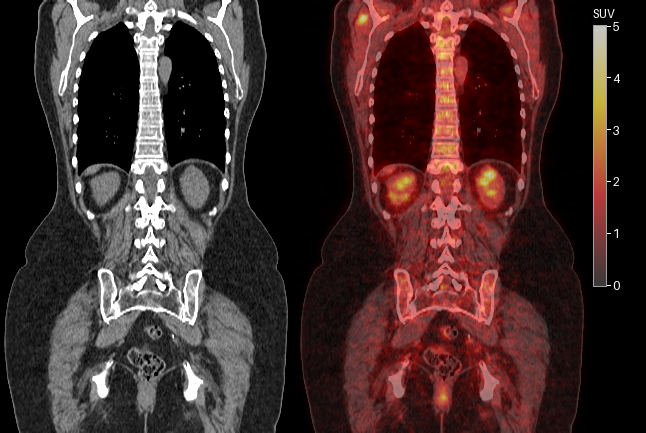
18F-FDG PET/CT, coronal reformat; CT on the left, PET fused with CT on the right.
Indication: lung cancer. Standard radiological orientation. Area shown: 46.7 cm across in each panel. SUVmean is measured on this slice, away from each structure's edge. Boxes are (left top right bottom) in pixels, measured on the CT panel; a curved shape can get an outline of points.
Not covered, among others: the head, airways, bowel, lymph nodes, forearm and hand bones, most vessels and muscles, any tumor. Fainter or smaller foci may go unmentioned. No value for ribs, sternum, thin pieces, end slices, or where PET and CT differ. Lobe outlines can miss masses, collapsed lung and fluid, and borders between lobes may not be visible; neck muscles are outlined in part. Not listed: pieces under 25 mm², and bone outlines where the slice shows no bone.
The plane lies in the back part of the trunk.
[{"structure": "left kidney", "location": "(180 165 208 207)", "uptake": "SUVmean 2.9"}, {"structure": "right kidney", "location": "(89 171 119 205)", "uptake": "SUVmean 2.7"}, {"structure": "liver", "location": "(84 165 98 173)"}, {"structure": "left lower lobe", "location": "(163 67 225 170)", "uptake": "SUVmean 0.6"}, {"structure": "right lower lobe", "location": "(76 67 138 171)", "uptake": "SUVmean 0.6"}, {"structure": "left upper lobe", "location": "(164 22 220 89)", "uptake": "SUVmean 0.5"}, {"structure": "right upper lobe", "location": "(78 22 138 95)", "uptake": "SUVmean 0.5"}, {"structure": "aorta", "location": "(158 56 172 87)", "uptake": "SUVmean 1.8"}, {"structure": "left deep back muscles", "location": "(158 216 192 271) and (155 0 171 10)", "uptake": "SUVmean 1.0"}, {"structure": "right deep back muscles", "location": "(106 217 142 275) and (127 0 145 10)", "uptake": "SUVmean 1.0"}, {"structure": "left gluteus maximus", "location": "(207 291 250 432)", "uptake": "SUVmean 0.8"}, {"structure": "right gluteus maximus", "location": "(49 287 93 432)", "uptake": "SUVmean 0.7"}, {"structure": "left gluteus medius", "location": "(200 281 209 303)"}, {"structure": "right gluteus medius", "location": "(96 285 98 288)"}, {"structure": "left ilium", "location": "(182 268 201 323)", "uptake": "SUVmean 1.7"}, {"structure": "left ischium", "location": "(183 362 201 400)", "uptake": "SUVmean 0.8"}, {"structure": "right ilium", "location": "(98 268 116 323)", "uptake": "SUVmean 1.7"}, {"structure": "right ischium", "location": "outline 109,360 111,363 104,375 104,385 107,388 107,393 105,396 99,396 96,391 96,382 92,379 94,375 98,375 104,370", "uptake": "SUVmean 0.8"}, {"structure": "sacrum", "location": "(115 277 183 320) and (155 279 164 290)", "uptake": "SUVmean 1.3"}, {"structure": "left scapula", "location": "outline 221,0 230,0 230,1 228,2 227,5 225,6 225,8 223,11 223,16 222,17 222,21 221,23 222,24 223,31 225,32 225,35 228,39 228,44 232,52 232,65 234,69 234,72 239,81 239,83 240,84 240,89 242,92 242,95 240,97 240,98 238,98 237,96 237,92 236,91 237,89 237,84 235,80 235,77 233,74 233,69 232,68 232,62 231,61 231,52 229,50 229,47 227,44 226,37 224,35 223,32 221,31 217,23 213,23 212,21 210,20 207,20 206,18 204,18 204,15 208,15 208,16 210,17 211,19 214,19 215,18 216,15 218,14 218,11 220,7 222,5 222,2", "uptake": "SUVmean 1.4"}, {"structure": "right scapula", "location": "outline 67,0 76,0 78,10 85,17 87,15 93,16 79,26 73,37 65,87 60,95 60,77 68,61 73,34 77,25 73,7", "uptake": "SUVmean 1.5"}, {"structure": "vertebrae (parts of 17 levels)", "location": "(144 0 156 10) and (126 7 135 14) and (138 7 173 21) and (137 21 145 29) and (155 21 161 31) and (138 37 157 51) and (139 52 157 65) and (140 66 156 78) and (139 79 157 93) and (140 94 159 106) and (139 109 161 123) and (137 126 162 140) and (135 142 162 156) and (134 159 163 173) and (158 178 163 190) and (136 180 142 192) and (134 197 173 228) and (126 204 129 211) and (135 217 139 228) and (160 219 163 228) and (141 227 159 246) and (134 240 139 246) and (160 240 164 246) and (141 246 157 261) and outline 149,262 154,269 161,274 162,277 166,272 165,278 157,276 154,273 148,273 147,271 142,275 137,276 137,272 140,272", "uptake": "SUVmean 2.2"}, {"structure": "right ribs", "location": "(126 22 133 27) and (88 32 95 40) and (134 32 139 42) and (80 52 83 61) and (76 67 79 78) and (74 84 77 91) and (73 99 77 106) and (73 114 77 123) and (72 135 76 143) and (72 156 76 166) and (131 165 134 171) and (76 182 79 192) and (87 210 92 218)"}, {"structure": "left ribs", "location": "(178 11 195 23) and (163 24 170 29) and (205 34 211 40) and (158 36 163 44) and (215 49 220 59) and (219 66 222 72) and (221 81 225 87) and (223 94 227 100) and (224 109 228 117) and (225 129 228 140) and (226 152 229 162) and (223 178 227 188) and (209 208 216 215)"}]
On PET there is increased uptake at (187 180 189 183) and (190 172 197 177), in or next to the left kidney (highest among them: peak SUV 4.8 in this picture).
There is a focus of increased uptake at the level of the lower neck or upper chest, 13 cm right of the midline (peak SUV 4.9 in this picture), at (63 15 70 21).